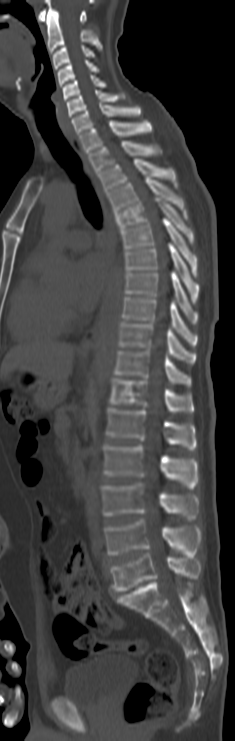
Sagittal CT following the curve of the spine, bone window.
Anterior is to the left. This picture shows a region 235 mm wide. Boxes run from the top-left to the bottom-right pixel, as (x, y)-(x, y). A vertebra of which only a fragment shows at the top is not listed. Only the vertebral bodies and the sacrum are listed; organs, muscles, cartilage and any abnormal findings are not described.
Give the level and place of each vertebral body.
Vertebral bodies, top to bottom:
C1: (39, 9)-(44, 20) (anterior arch)
C2: (47, 9)-(63, 53) (with the dens)
C3: (53, 49)-(68, 65)
C4: (58, 67)-(73, 80)
C5: (63, 84)-(77, 95)
C6: (68, 99)-(83, 113)
C7: (73, 115)-(91, 130)
T1: (81, 132)-(99, 149)
T2: (91, 150)-(110, 168)
T3: (99, 168)-(124, 188)
T4: (108, 186)-(136, 208)
T5: (116, 207)-(143, 226)
T6: (123, 226)-(152, 248)
T7: (126, 249)-(157, 269)
T8: (127, 273)-(157, 295)
T9: (123, 300)-(155, 320)
T10: (119, 324)-(152, 347)
T11: (116, 351)-(149, 375)
T12: (111, 380)-(146, 402)
L1: (107, 408)-(145, 437)
L2: (103, 446)-(141, 473)
L3: (102, 484)-(143, 515)
L4: (105, 521)-(148, 554)
L5: (113, 556)-(154, 590)
Sacrum and coccyx: (117, 582)-(221, 731)